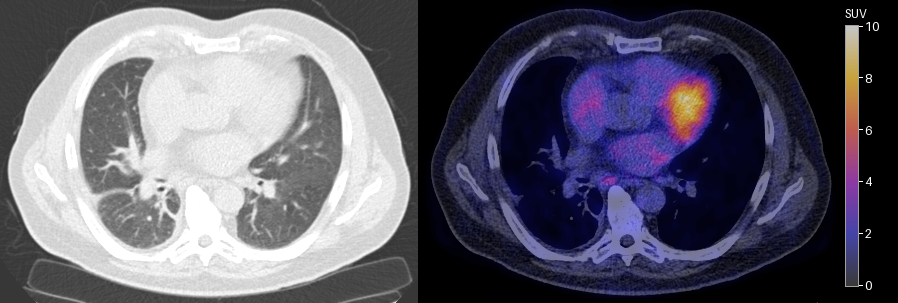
18F-FDG PET/CT, axial slice (lung window); CT on the left, PET fused with CT on the right.
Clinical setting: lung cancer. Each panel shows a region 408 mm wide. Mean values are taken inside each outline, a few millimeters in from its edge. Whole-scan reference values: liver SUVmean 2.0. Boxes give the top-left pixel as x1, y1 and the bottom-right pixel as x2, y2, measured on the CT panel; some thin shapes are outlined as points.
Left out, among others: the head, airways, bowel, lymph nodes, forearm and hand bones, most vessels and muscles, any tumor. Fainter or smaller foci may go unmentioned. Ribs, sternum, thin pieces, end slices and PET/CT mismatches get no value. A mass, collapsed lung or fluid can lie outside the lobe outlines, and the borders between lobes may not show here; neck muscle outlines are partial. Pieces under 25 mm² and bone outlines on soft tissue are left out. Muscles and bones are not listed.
Thoracic level.
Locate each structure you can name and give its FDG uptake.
Left lower lobe x1=235 y1=177 x2=333 y2=249: SUVmean 0.5, well below the liver. The right lower lobe is at x1=94 y1=185 x2=180 y2=249, SUVmean 0.7, well below the liver. The right middle lobe is at x1=80 y1=57 x2=153 y2=193, SUVmean 0.6, well below the liver. Left upper lobe, x1=249 y1=56 x2=342 y2=181, SUVmean 0.5, well below the liver. Right upper lobe: x1=92 y1=191 x2=106 y2=198. Myocardium x1=237 y1=79 x2=290 y2=130: SUVmean 7.7, well above the liver. The left atrium is at x1=194 y1=136 x2=247 y2=168, SUVmean 2.5, above the liver. The right atrium is at x1=148 y1=76 x2=183 y2=128, SUVmean 3.1, above the liver. The right ventricle is at x1=189 y1=57 x2=265 y2=104, SUVmean 2.3, above the liver. Aorta x1=181 y1=93 x2=222 y2=128 and x1=214 y1=183 x2=243 y2=212: SUVmean 1.6, below the liver.
A focus of increased uptake lies in the chest, right of the midline, next to the spine, at x1=179 y1=176 x2=194 y2=185; peak SUV 4.0 in this picture.